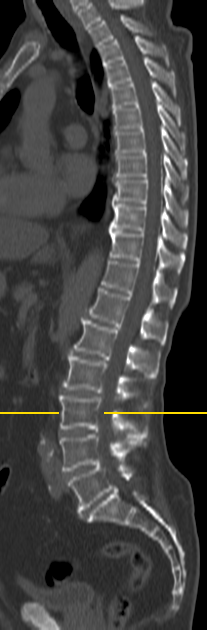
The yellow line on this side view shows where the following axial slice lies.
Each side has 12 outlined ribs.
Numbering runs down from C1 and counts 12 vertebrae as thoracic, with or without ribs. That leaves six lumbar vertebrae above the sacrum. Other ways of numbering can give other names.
The slice is at L4.
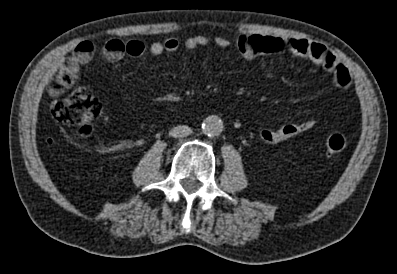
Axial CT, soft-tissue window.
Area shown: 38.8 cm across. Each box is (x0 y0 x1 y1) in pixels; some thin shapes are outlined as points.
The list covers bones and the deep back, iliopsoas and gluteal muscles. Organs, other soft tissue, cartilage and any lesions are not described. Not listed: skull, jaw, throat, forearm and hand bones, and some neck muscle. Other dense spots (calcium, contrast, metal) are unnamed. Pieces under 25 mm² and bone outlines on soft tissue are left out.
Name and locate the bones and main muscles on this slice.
Anatomy:
- L4 vertebra: outline 189,141 212,147 215,160 213,182 230,199 217,194 206,208 205,198 197,194 190,204 188,228 185,228 182,223 188,201 181,191 174,192 168,199 161,188 142,189 169,176 176,153
- Left deep back muscles: (196 203 256 243)
- Right deep back muscles: (116 195 181 240)
- Left psoas: (220 146 244 191)
- Right psoas: (136 143 164 183)